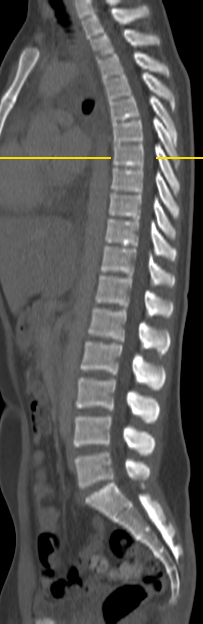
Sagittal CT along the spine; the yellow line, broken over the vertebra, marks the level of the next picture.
The line crosses the T7 vertebral body.
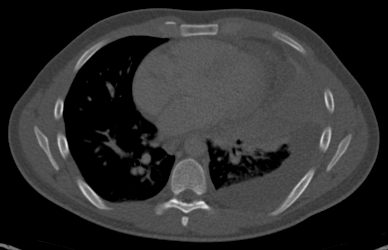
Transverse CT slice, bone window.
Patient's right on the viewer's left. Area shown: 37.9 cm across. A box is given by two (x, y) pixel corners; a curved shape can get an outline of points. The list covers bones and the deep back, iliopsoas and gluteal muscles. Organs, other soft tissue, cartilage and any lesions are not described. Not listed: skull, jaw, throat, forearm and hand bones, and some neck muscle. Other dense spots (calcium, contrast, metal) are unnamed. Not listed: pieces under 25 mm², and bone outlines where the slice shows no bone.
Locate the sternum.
At (180, 24)-(218, 35).
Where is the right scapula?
At (34, 127)-(57, 168).
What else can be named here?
Right rib 7: (78, 180)-(111, 208)
Left rib 7: outline (309, 171) (313, 171) (313, 175) (300, 195) (276, 215) (269, 215) (283, 204) (292, 189)
Left rib 5: (324, 89)-(333, 113)
Right paraspinal muscles: (138, 209)-(180, 228)
Part of T6: (183, 216)-(186, 224)
Left paraspinal muscles: (191, 212)-(236, 231)
T7: (172, 159)-(205, 195) and (155, 199)-(213, 213)
Right rib 4: (75, 43)-(102, 71)
Left scapula: (327, 135)-(350, 169)
Left rib 6: (320, 128)-(330, 151)
Right rib 5: (55, 99)-(62, 119)
Right rib 6: (58, 134)-(68, 159)
Left rib 4: (274, 32)-(305, 53)